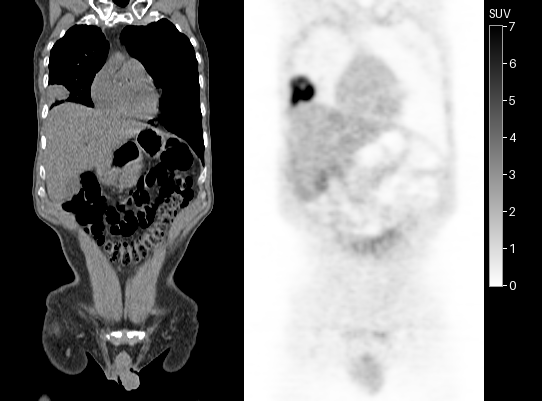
[18F]FDG PET/CT, coronal reformat; left: CT; right: PET, darker meaning more uptake.
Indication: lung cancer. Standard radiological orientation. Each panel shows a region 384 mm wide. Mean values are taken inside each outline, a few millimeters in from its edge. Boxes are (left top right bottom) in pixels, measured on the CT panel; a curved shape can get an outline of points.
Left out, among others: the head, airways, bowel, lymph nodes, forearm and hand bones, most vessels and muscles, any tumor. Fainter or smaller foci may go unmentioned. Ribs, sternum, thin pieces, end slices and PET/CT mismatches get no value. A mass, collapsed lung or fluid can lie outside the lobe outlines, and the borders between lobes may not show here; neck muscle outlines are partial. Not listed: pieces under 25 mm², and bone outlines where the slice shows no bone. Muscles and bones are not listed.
The plane lies in the front part of the trunk.
The gallbladder is at (64 178 80 200), SUVmean 2.5. The liver is at (45 103 145 201), SUVmean 1.9. Right middle lobe (48 67 98 106): SUVmean 0.4. Left upper lobe outline 152,28 158,28 159,30 164,28 166,32 179,41 185,55 189,56 190,65 194,73 193,76 196,77 199,84 198,87 195,87 191,81 185,80 181,76 180,69 176,63 179,56 161,50 151,40 148,32 and (169 28 179 35): SUVmean 0.4. Right upper lobe (48 26 108 68): SUVmean 0.4. Pancreas at (116 165 139 185). The stomach is at outline 144,127 157,129 163,135 165,141 162,151 158,156 148,156 138,147 132,162 123,166 122,170 115,172 116,181 110,185 103,183 98,174 101,173 100,169 105,169 106,167 108,169 111,166 109,159 112,152 125,142 133,142 137,133, SUVmean 0.4. The myocardium is at outline 130,81 150,82 157,90 160,98 157,115 154,119 150,121 136,119 123,110 119,97 123,86, SUVmean 1.5. Right atrium, (90 66 113 106), SUVmean 1.5. The left ventricle is at (128 88 155 117), SUVmean 1.6. Right ventricle, (101 84 127 117), SUVmean 1.6. Junction of the right ventricular outflow tract and the main pulmonary artery (125 58 145 80): SUVmean 1.5.
Focal uptake in the chest, right of the midline, next to the right middle lobe, at (45 75 71 106): peak above SUV 7, the top of the scale.